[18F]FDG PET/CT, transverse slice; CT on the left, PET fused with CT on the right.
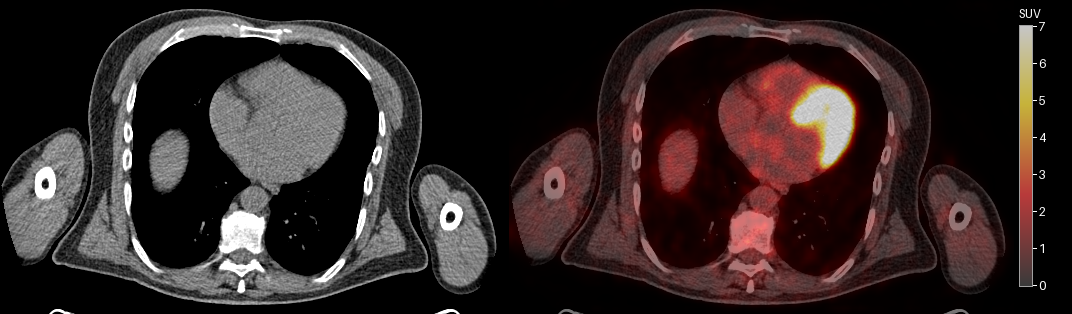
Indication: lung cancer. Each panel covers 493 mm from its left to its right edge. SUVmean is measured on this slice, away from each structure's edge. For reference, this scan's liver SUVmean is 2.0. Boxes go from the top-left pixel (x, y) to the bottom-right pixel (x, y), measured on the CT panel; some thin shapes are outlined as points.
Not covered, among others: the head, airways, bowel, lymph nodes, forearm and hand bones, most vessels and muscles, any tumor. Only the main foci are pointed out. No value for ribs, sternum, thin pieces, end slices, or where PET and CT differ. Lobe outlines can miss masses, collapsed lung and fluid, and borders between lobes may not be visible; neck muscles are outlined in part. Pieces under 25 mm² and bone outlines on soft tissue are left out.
Level of the lung bases and upper abdomen.
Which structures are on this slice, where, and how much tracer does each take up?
Outlined structures:
Liver: (152, 139) to (183, 184)
Left lower lobe: (266, 176) to (364, 275); SUVmean about 0.5, well below the liver
Right lower lobe: (132, 134) to (248, 267); SUVmean about 0.5, well below the liver
Right middle lobe: (132, 37) to (270, 151); SUVmean about 0.3, well below the liver
Left upper lobe: (281, 45) to (377, 178); SUVmean about 0.3, well below the liver
Right upper lobe: (246, 39) to (279, 56) and (198, 37) to (236, 45)
Myocardium: outline (315, 85) (331, 86) (344, 97) (347, 121) (344, 133) (327, 161) (319, 167) (304, 170) (304, 163) (323, 147) (331, 133) (334, 103) (327, 96) (317, 96) (293, 121) (280, 118) (278, 112); over SUV 7, where the scale ends
Left atrium: (241, 142) to (302, 179); SUVmean about 1.5, below the liver
Right atrium: (208, 86) to (251, 158); SUVmean about 1.5, below the liver
Left ventricle: (271, 96) to (334, 164); SUVmean about 4.5, well above the liver
Right ventricle: (241, 62) to (316, 111); SUVmean about 2.0, similar to the liver
Aorta: (240, 186) to (268, 211) and (254, 117) to (259, 124); SUVmean about 1.5, below the liver
Left deep back muscles: (248, 274) to (296, 292); SUVmean about 0.8
Right deep back muscles: (192, 273) to (236, 288); SUVmean about 0.8
Left humerus: (440, 202) to (462, 230); SUVmean about 0.5
Right humerus: (35, 167) to (55, 199); SUVmean about 0.8
Sternum: (239, 26) to (281, 40)
Vertebrae (parts of two levels): (223, 212) to (260, 253) and (220, 262) to (265, 275) and (238, 280) to (243, 292); SUVmean about 2.0
Right ribs: (161, 32) to (180, 50) and (127, 85) to (136, 111) and (124, 123) to (131, 142) and (123, 149) to (131, 170) and (124, 185) to (131, 213) and (134, 239) to (162, 272) and (220, 246) to (223, 254)
Left ribs: (340, 45) to (370, 79) and (378, 112) to (384, 136) and (372, 146) to (380, 164) and (365, 174) to (371, 195) and (355, 209) to (365, 239) and (314, 260) to (344, 281)